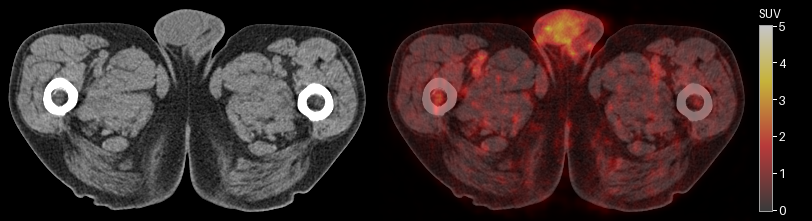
18F-FDG PET/CT, transverse slice; CT on the left, PET fused with CT on the right.
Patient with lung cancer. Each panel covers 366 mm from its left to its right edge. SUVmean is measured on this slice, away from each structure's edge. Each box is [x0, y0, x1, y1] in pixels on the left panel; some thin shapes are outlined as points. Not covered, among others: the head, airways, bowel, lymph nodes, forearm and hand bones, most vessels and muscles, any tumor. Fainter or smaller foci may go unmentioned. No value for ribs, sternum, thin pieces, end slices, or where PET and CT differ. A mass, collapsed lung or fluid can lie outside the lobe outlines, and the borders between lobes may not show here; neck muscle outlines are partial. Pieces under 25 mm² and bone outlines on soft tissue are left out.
Level of the upper thighs, below the pelvic bones.
[{"structure": "left gluteus maximus", "location": "[236, 141, 309, 192]", "uptake": "SUVmean about 0.6"}, {"structure": "right gluteus maximus", "location": "[70, 143, 130, 189]", "uptake": "SUVmean about 0.5"}, {"structure": "left femur", "location": "[298, 83, 333, 120]", "uptake": "SUVmean about 0.7"}, {"structure": "right femur", "location": "[43, 77, 77, 115]", "uptake": "SUVmean about 1.1"}]